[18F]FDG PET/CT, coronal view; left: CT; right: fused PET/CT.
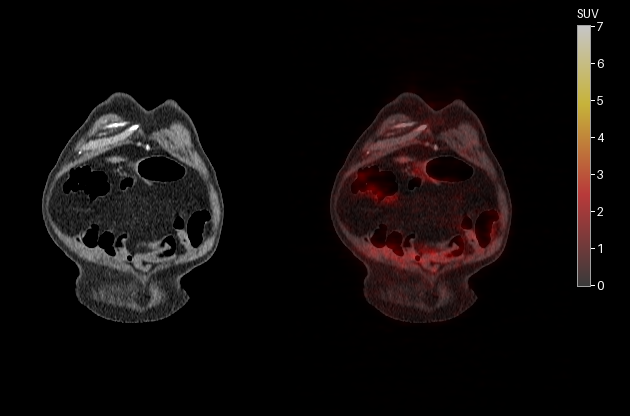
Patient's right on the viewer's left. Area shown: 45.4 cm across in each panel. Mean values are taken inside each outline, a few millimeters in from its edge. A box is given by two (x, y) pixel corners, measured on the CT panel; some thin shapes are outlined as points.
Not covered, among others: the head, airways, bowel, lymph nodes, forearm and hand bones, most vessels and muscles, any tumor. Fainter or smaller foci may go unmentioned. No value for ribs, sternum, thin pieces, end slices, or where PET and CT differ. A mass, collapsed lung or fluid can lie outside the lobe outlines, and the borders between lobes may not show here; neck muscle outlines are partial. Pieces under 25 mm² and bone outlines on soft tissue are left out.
The plane lies in the front part of the trunk.
Liver at (109, 157)-(121, 162). Stomach with its contents (134, 156)-(185, 181): mean SUV 0.2.